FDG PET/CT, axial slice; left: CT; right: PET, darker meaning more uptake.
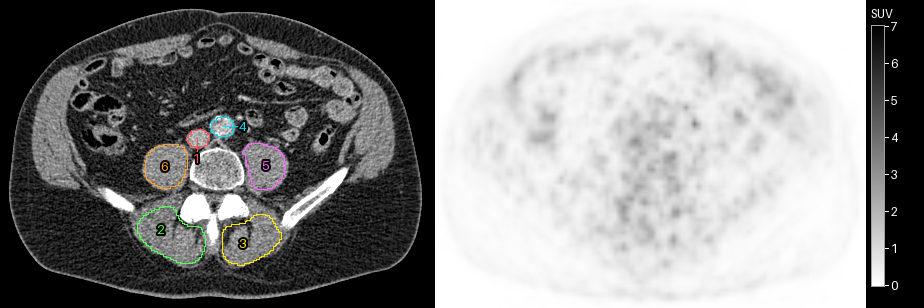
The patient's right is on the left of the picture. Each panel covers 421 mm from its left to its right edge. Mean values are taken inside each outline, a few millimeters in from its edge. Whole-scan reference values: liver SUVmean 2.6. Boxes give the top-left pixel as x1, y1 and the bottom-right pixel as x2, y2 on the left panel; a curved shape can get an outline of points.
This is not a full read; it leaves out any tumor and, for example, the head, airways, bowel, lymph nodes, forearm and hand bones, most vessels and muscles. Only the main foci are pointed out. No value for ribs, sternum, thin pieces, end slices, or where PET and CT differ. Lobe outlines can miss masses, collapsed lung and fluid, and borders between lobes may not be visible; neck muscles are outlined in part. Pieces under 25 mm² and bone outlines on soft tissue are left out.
Level of the iliac crests.
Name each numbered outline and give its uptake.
1: inferior vena cava, SUVmean 2.0, below the liver
2: right deep back muscles, SUVmean 0.9
3: left deep back muscles, SUVmean 0.9
4: aorta, SUVmean 1.9, below the liver
5: left psoas, SUVmean 0.9
6: right psoas, SUVmean 0.7
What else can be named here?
Left ilium: outline 342,167 347,167 346,174 332,193 308,209 290,228 282,226 285,212; SUVmean 1.0
Right ilium: x1=97 y1=187 x2=133 y2=213
Vertebrae (parts of two levels): x1=190 y1=147 x2=244 y2=189 and x1=180 y1=195 x2=199 y2=219 and x1=226 y1=195 x2=249 y2=216 and x1=186 y1=197 x2=209 y2=222 and x1=219 y1=200 x2=238 y2=219 and x1=207 y1=216 x2=218 y2=238; SUVmean 1.5